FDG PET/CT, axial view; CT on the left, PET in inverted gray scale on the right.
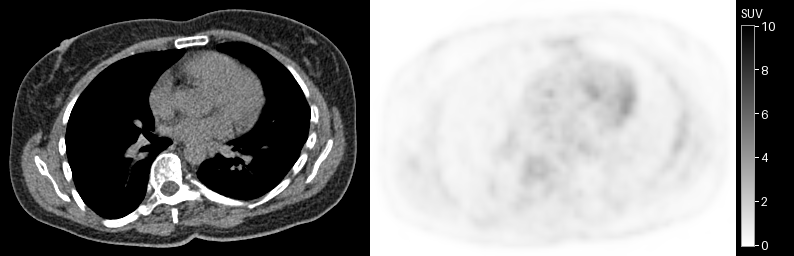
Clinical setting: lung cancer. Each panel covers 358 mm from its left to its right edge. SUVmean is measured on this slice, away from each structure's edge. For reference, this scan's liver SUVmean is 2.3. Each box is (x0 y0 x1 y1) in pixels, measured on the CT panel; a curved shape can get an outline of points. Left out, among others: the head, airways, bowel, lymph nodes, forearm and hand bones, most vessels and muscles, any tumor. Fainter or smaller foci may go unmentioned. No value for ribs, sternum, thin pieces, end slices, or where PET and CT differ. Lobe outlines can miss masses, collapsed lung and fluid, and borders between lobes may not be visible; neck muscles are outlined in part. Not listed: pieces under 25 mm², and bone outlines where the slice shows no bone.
Chest.
[{"structure": "left lower lobe", "location": "(198 121 309 200)", "uptake": "SUVmean 0.8, well below the liver"}, {"structure": "right lower lobe", "location": "(67 138 168 218)", "uptake": "SUVmean 0.7, well below the liver"}, {"structure": "right middle lobe", "location": "outline 176,50 183,52 160,73 149,89 152,126 148,132 141,132 134,141 88,138 82,129 82,115 88,105 142,76 163,69 172,61", "uptake": "SUVmean 0.6, well below the liver"}, {"structure": "left upper lobe", "location": "(218 42 309 137)", "uptake": "SUVmean 0.5, well below the liver"}, {"structure": "right upper lobe", "location": "outline 169,50 175,50 169,66 142,75 87,105 81,115 81,129 91,140 65,144 73,107 99,73 130,56", "uptake": "SUVmean 0.4, well below the liver"}, {"structure": "myocardium", "location": "(213 70 263 128)", "uptake": "SUVmean 2.8, above the liver"}, {"structure": "left atrium", "location": "(170 112 229 141)", "uptake": "SUVmean 1.4, below the liver"}, {"structure": "right atrium", "location": "(149 75 174 115)", "uptake": "SUVmean 1.3, below the liver"}, {"structure": "left ventricle", "location": "(233 89 248 111) and (213 95 218 106)"}, {"structure": "right ventricle", "location": "(182 53 240 89)", "uptake": "SUVmean 1.4, below the liver"}, {"structure": "aorta", "location": "(175 89 209 112) and (184 142 206 164)", "uptake": "SUVmean 1.6, below the liver"}, {"structure": "left deep back muscles", "location": "(179 202 224 223)", "uptake": "SUVmean 0.9"}, {"structure": "right deep back muscles", "location": "(144 206 169 228)", "uptake": "SUVmean 0.8"}, {"structure": "left scapula", "location": "(308 140 332 181)"}, {"structure": "right scapula", "location": "(35 157 68 200)"}, {"structure": "sternum", "location": "(175 36 207 48)"}, {"structure": "vertebrae (parts of two levels)", "location": "outline 169,153 178,158 181,185 189,192 197,192 200,200 159,201 148,214 144,214 144,207 155,192 150,180 153,162 158,156 and (172 207 177 221)", "uptake": "SUVmean 2.2"}, {"structure": "right ribs", "location": "(62 98 75 123) and (59 139 64 154) and (64 162 71 180) and (73 190 84 209) and (104 202 145 226)"}, {"structure": "left ribs", "location": "(289 69 308 95) and (312 107 317 121) and (307 133 315 148) and (293 155 306 174) and outline 194,180 206,189 238,202 240,206 226,204 206,197 191,184 and (249 181 288 206)"}]